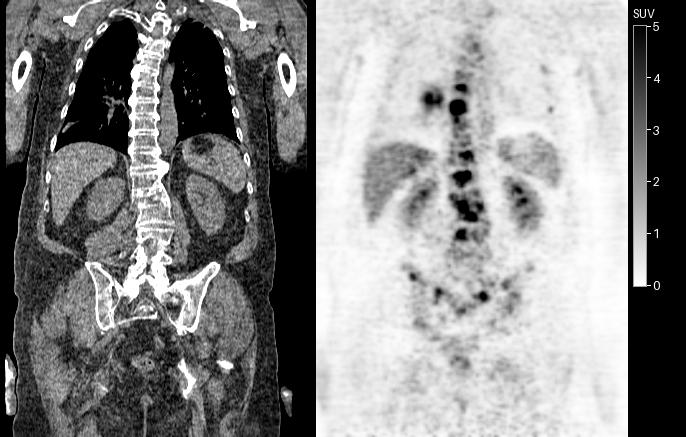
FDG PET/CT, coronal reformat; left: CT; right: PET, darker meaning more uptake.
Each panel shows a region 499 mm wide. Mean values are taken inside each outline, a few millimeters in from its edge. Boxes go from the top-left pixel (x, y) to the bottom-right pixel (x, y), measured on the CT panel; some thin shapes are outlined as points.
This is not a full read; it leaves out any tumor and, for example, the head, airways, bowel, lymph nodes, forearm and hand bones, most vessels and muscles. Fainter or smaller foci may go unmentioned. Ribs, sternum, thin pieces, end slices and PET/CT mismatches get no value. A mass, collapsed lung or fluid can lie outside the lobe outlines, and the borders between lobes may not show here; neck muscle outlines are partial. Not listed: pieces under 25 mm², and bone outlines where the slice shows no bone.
The plane lies in the back part of the trunk.
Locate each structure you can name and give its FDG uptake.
Anatomy and uptake:
Left kidney: (185, 174) to (225, 233); SUVmean about 2.5, similar to the liver
Right kidney: (86, 176) to (123, 220); SUVmean about 2.4, similar to the liver
Liver: (51, 143) to (116, 224); SUVmean about 2.3
Left lower lobe: (169, 43) to (238, 142); SUVmean about 0.5, well below the liver
Right lower lobe: (55, 66) to (132, 153); SUVmean about 0.6 outside the focus, well below the liver
Left upper lobe: (172, 19) to (223, 68); SUVmean about 0.5, well below the liver
Right upper lobe: (82, 19) to (137, 70); SUVmean about 0.7, well below the liver
Spleen: (182, 133) to (245, 192); SUVmean about 1.6, below the liver
Aorta: (160, 60) to (177, 155); SUVmean about 1.4, below the liver
Left deep back muscles: (165, 0) to (182, 14); SUVmean about 1.1
Right deep back muscles: (138, 0) to (156, 16); SUVmean about 1.2
Left gluteus maximus: (220, 413) to (232, 436) and (246, 354) to (251, 367); SUVmean about 0.4
Right gluteus maximus: (32, 324) to (71, 436); SUVmean about 0.5
Left gluteus medius: (206, 272) to (251, 353); SUVmean about 0.4
Right gluteus medius: (42, 266) to (93, 337); SUVmean about 0.4
Left psoas: (172, 203) to (189, 260); SUVmean about 0.5
Right psoas: (110, 204) to (131, 245); SUVmean about 0.9
Left ilium: (180, 261) to (219, 331); SUVmean about 1.6
Left hip bone: outline (182, 358) (185, 362) (186, 370) (195, 377) (195, 382) (189, 393) (186, 394) (186, 397) (183, 395) (183, 390) (186, 389) (188, 381) (182, 369) (179, 367)
Right ilium: (84, 261) to (111, 329); SUVmean about 1.8
Right ischium: (101, 386) to (106, 391)
Sacrum: (110, 281) to (156, 325) and (154, 281) to (187, 327); SUVmean about 1.4 away from the foci
Left femur: (219, 360) to (231, 370)
Left humerus: (277, 53) to (295, 97); SUVmean about 0.4
Right humerus: (12, 51) to (30, 91); SUVmean about 0.6
Left scapula: outline (211, 0) (238, 0) (237, 5) (243, 18) (254, 21) (254, 27) (248, 27) (245, 31) (241, 31) (238, 13) (226, 5); SUVmean about 0.6
Right scapula: outline (91, 0) (100, 1) (97, 1) (96, 3) (88, 3) (84, 7) (80, 8) (73, 25) (69, 25) (64, 22) (64, 15) (73, 15) (80, 6) (86, 2) (90, 2); SUVmean about 1.0
Vertebrae (parts of 17 levels): (155, 0) to (165, 10) and (177, 8) to (185, 14) and (151, 11) to (170, 23) and (138, 15) to (153, 31) and (160, 24) to (169, 40) and (142, 38) to (164, 57) and (136, 54) to (160, 72) and (133, 69) to (157, 85) and (131, 84) to (158, 100) and (129, 99) to (158, 117) and (129, 116) to (158, 132) and (128, 133) to (159, 151) and (128, 150) to (164, 168) and (130, 169) to (167, 190) and (132, 188) to (168, 205) and (135, 203) to (173, 226) and (135, 227) to (172, 248) and (129, 246) to (146, 277) and (119, 251) to (125, 256) and (152, 251) to (170, 278) and (127, 264) to (145, 286) and (147, 266) to (167, 288); SUVmean about 2.2 away from the foci
Right ribs: (108, 9) to (137, 22) and (96, 23) to (106, 35) and (138, 34) to (145, 42) and (84, 39) to (91, 50) and (76, 60) to (81, 72) and (68, 83) to (74, 95) and (61, 105) to (67, 119) and (51, 135) to (55, 151) and (46, 173) to (48, 181) and (44, 201) to (48, 211)
Left ribs: (173, 24) to (178, 31) and (214, 30) to (222, 38) and (166, 39) to (169, 48) and (223, 49) to (229, 57) and (225, 66) to (229, 74) and (229, 86) to (234, 95) and (232, 107) to (238, 117) and (236, 128) to (241, 140) and (244, 152) to (249, 164) and (247, 182) to (251, 192) and (244, 210) to (248, 220)
Increased uptake in or close to the left kidney lies at (197, 186) to (205, 192) and (201, 199) to (210, 205); highest among them: peak over SUV 5, where the scale ends. Increased uptake in or close to the right kidney lies at (105, 191) to (109, 196); peak SUV 4.6 in this picture.
A focus of increased uptake lies at the edge of the spine, at (133, 99) to (149, 123); peak over SUV 5, where the scale ends. Focal uptake in the spine, at (136, 171) to (154, 187): peak over SUV 5, where the scale ends. There is a focus of increased uptake at the edge of the spine (peak over SUV 5, where the scale ends), at (135, 195) to (160, 220). There is a focus of increased uptake in the spine (peak over SUV 5, where the scale ends), at (140, 229) to (150, 239). Focal uptake at the edge of the spine, at (139, 84) to (150, 91): peak over SUV 5, where the scale ends. There is a focus of increased uptake in the spine (peak over SUV 5, where the scale ends), at (143, 150) to (156, 160). At the edge of a vertebra, degenerative change or muscle can take up FDG; infection, inflammation or a tumor can look the same.